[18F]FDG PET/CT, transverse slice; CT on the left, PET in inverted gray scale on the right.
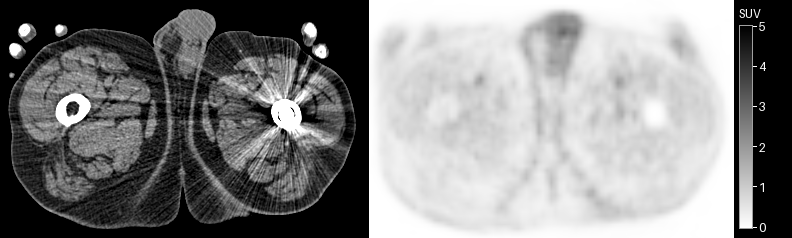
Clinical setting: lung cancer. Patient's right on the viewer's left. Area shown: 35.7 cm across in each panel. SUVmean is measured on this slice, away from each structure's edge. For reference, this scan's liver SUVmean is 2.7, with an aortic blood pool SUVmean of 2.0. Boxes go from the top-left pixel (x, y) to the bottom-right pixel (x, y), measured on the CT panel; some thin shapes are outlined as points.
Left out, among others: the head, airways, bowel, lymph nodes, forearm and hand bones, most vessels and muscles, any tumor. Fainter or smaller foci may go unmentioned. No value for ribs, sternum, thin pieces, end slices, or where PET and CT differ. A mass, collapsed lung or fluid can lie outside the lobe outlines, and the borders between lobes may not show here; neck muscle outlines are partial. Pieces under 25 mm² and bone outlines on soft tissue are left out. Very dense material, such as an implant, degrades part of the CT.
Upper thighs.
Right gluteus maximus at (52, 169) to (84, 192). Left femur, (271, 98) to (300, 131), mean SUV 0.1. Right femur, (55, 93) to (89, 126), mean SUV 0.5.